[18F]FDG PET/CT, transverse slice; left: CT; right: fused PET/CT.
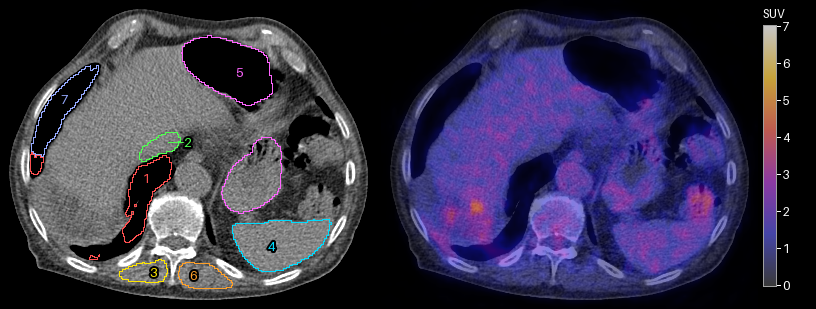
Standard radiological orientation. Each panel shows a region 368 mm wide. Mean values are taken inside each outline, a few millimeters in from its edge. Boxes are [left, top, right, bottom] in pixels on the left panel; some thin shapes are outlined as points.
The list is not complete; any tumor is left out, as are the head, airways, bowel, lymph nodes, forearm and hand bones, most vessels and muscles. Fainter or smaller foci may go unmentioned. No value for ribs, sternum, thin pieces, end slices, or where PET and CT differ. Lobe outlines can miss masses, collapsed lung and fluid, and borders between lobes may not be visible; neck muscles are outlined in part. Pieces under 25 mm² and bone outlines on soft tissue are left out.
Level of the lung bases and upper abdomen.
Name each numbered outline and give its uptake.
1: right lower lobe, SUVmean about 0.5, well below the liver
2: inferior vena cava, SUVmean about 1.2, below the liver
3: right deep back muscles, SUVmean about 0.9
4: spleen, SUVmean about 1.9, similar to the liver
5: stomach, SUVmean about 0.8, below the liver
6: left deep back muscles, SUVmean about 1.0
7: right middle lobe, SUVmean about 0.3, well below the liver
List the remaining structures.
Liver: [47, 45, 226, 211]; SUVmean about 1.8 outside the focus
Left lower lobe: [207, 220, 212, 239]
Left upper lobe: [316, 99, 329, 114]
Aorta: [175, 162, 211, 196]; SUVmean about 2.0, similar to the liver
Vertebra: [148, 195, 203, 242] and outline 156,243 172,251 191,246 195,252 192,258 178,260 172,274 172,282 170,259 166,255 155,253 150,258 147,253 156,247; SUVmean about 2.0
Right ribs: [35, 88, 54, 118] and [22, 151, 29, 182] and [30, 209, 47, 241] and [118, 247, 141, 265] and [67, 259, 95, 271]
Left ribs: [336, 114, 348, 138] and [345, 162, 354, 184] and [327, 217, 344, 245] and [216, 259, 241, 276] and [264, 271, 298, 284]
Focal uptake in the liver, at [91, 203, 100, 210]: peak SUV 4.5 in this picture.